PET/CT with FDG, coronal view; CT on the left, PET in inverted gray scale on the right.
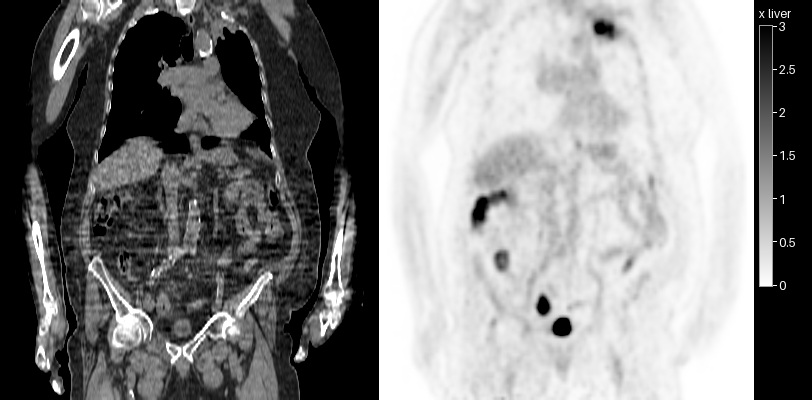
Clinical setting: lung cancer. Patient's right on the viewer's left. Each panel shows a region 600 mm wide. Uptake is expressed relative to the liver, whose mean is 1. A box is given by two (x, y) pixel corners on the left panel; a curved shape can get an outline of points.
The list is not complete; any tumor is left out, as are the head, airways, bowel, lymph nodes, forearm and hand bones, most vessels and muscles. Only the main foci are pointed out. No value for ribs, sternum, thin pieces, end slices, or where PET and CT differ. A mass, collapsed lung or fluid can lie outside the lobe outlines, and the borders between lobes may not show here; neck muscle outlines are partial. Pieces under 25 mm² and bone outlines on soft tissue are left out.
The plane lies in the middle of the trunk.
Outlined structures:
Urinary bladder: (173, 319)-(190, 336); peak above 3 times the liver's mean, the top of the scale
Liver: (94, 137)-(162, 190); here 1.0 times the whole liver's mean
Left lower lobe: (241, 119)-(271, 155) and (201, 137)-(219, 146); mean uptake 0.2 times the liver's
Right lower lobe: (98, 81)-(189, 158); mean uptake 0.2 times the liver's
Right middle lobe: (130, 78)-(173, 102); mean uptake 0.3 times the liver's
Left upper lobe: (217, 37)-(264, 121); mean uptake 0.3 times the liver's
Right upper lobe: (114, 12)-(184, 83); mean uptake 0.2 times the liver's
Pancreas: (227, 169)-(249, 177); mean uptake 0.7 times the liver's
Spleen: (247, 147)-(256, 155)
Stomach: (204, 147)-(237, 165); mean uptake 0.9 times the liver's
Myocardium: outline (223, 97) (235, 97) (251, 112) (252, 121) (249, 127) (246, 130) (242, 130) (241, 133) (237, 133) (236, 136) (217, 136) (216, 133) (212, 133) (209, 130) (209, 119) (211, 124) (215, 128) (219, 128) (220, 131) (233, 131) (234, 128) (238, 128) (245, 121) (244, 112) (237, 108) (236, 105) (233, 105) (232, 102) (222, 102)
Left atrium: (182, 81)-(218, 118); mean uptake 0.8 times the liver's
Right atrium: (182, 109)-(196, 124); mean uptake 0.8 times the liver's
Left ventricle: (210, 103)-(244, 130); mean uptake 0.8 times the liver's
Aorta: (184, 197)-(200, 243) and (196, 31)-(211, 49); mean uptake 0.8 times the liver's
Left iliac artery: (216, 275)-(222, 308)
Left common iliac artery: (190, 244)-(195, 258)
Right iliac artery: outline (182, 244) (189, 244) (186, 252) (183, 255) (177, 255) (173, 265) (170, 268) (166, 268) (165, 271) (160, 271) (152, 283) (149, 283) (154, 269) (158, 268) (163, 259) (173, 256) and (144, 294)-(149, 305)
Left iliac vein: (212, 303)-(218, 315)
Right iliac vein: (147, 300)-(153, 311)
Right common iliac vein: (167, 247)-(173, 252)
Inferior vena cava: (162, 162)-(179, 243) and (177, 116)-(190, 130); mean uptake 0.8 times the liver's
Portal and splenic vein: (220, 172)-(223, 177)
Pulmonary artery: (164, 56)-(219, 83); mean uptake 0.9 times the liver's
Right gluteus medius: (84, 281)-(99, 330); mean uptake 0.4 times the liver's
Left gluteus minimus: (256, 287)-(267, 315)
Right gluteus minimus: (98, 281)-(110, 330); mean uptake 0.4 times the liver's
Left iliopsoas: outline (255, 278) (256, 283) (250, 293) (241, 300) (234, 311) (226, 311) (223, 308) (225, 300) (230, 300) (238, 291) (243, 291) (244, 287) (247, 287) (250, 281) (254, 281) and (241, 325)-(252, 349); mean uptake 0.3 times the liver's
Right iliopsoas: outline (110, 278) (121, 284) (129, 294) (137, 297) (140, 300) (140, 308) (132, 308) (127, 300) (117, 293) and (112, 350)-(121, 361); mean uptake 0.5 times the liver's
Left ilium, acetabulum and pubic bone: outline (218, 312) (227, 312) (231, 319) (226, 328) (225, 336) (204, 336) (203, 340) (193, 350) (192, 361) (190, 361) (189, 358) (183, 355) (183, 347) (189, 341) (192, 341) (193, 337) (203, 330) (207, 322) (213, 316) (218, 315); mean uptake 0.5 times the liver's
Left ilium: outline (264, 272) (270, 272) (271, 277) (261, 287) (257, 299) (247, 306) (244, 315) (237, 315) (238, 306) (242, 300) (249, 296); mean uptake 0.6 times the liver's
Right ilium and acetabulum: outline (94, 256) (99, 256) (101, 259) (107, 280) (110, 281) (116, 293) (132, 309) (141, 309) (150, 319) (153, 328) (150, 340) (144, 340) (144, 334) (134, 324) (121, 324) (120, 321) (116, 321) (116, 309) (112, 305) (102, 281) (95, 277) (92, 271) (89, 271) (90, 262); mean uptake 0.7 times the liver's
Right pubic bone: (166, 344)-(181, 365); mean uptake 0.7 times the liver's
Left femur: (228, 325)-(239, 336)
Right femur: (112, 322)-(141, 346); mean uptake 0.3 times the liver's
Right humerus: (53, 31)-(77, 80) and (81, 0)-(99, 18); mean uptake 0.2 times the liver's
Right scapula: (97, 0)-(121, 18); mean uptake 0.6 times the liver's
Vertebra: (175, 0)-(195, 11); mean uptake 0.8 times the liver's
Right ribs: (146, 9)-(157, 15) and (129, 22)-(135, 27) and (119, 34)-(124, 43) and (113, 50)-(117, 55) and (109, 66)-(113, 74) and (109, 81)-(112, 90) and (106, 100)-(110, 111) and (100, 125)-(104, 136) and (94, 150)-(97, 161) and (90, 184)-(93, 193)
Left ribs: (222, 12)-(233, 21) and (261, 94)-(266, 102) and (266, 116)-(271, 127) and (270, 144)-(274, 155) and (275, 172)-(280, 183)
Focal uptake in the chest, left of the midline, next to a left rib and the left upper lobe, at (214, 19)-(239, 40): peak above 3 times the liver's mean, the top of the scale.
There is also increased uptake at (117, 253)-(126, 268) (peak uptake 2.4 times the liver's mean), outside the named organs. Uptake is also increased at (93, 191)-(127, 224) and (157, 297)-(170, 315) (highest among them: peak above 3 times the liver's mean, the top of the scale).